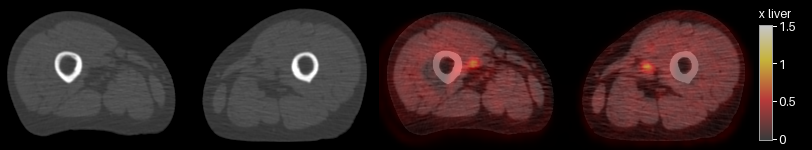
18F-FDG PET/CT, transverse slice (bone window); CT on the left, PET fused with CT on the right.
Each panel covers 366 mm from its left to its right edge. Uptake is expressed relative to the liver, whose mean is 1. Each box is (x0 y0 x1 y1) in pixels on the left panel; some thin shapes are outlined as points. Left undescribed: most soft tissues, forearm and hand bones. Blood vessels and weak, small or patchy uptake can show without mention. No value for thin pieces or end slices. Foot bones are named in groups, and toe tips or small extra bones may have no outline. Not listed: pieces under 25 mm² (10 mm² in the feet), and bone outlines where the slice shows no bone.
The slice passes through the thighs.
Left femur, (291 51 318 83), about 0.2 x liver. Right femur (54 50 82 83): about 0.2 x liver.